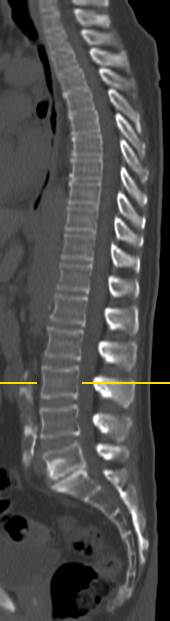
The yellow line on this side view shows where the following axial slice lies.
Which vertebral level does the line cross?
The slice is at L3.
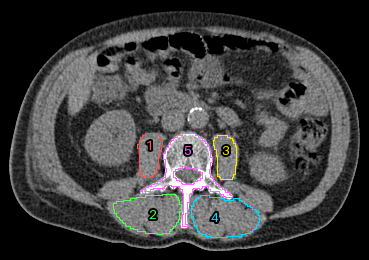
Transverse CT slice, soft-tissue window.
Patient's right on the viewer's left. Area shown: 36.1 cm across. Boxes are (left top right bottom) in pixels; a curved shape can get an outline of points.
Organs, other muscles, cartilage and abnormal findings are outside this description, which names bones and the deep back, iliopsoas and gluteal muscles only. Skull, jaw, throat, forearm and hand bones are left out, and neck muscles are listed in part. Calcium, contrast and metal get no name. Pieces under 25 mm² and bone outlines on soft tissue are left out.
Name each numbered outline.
1: right psoas
2: right deep back muscles
3: left psoas
4: left deep back muscles
5: L3 vertebra